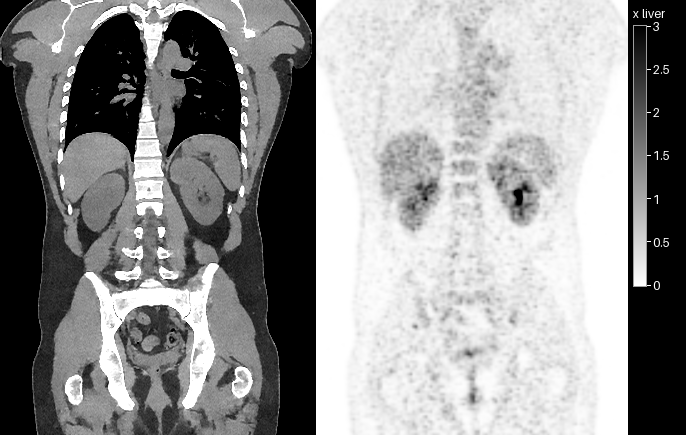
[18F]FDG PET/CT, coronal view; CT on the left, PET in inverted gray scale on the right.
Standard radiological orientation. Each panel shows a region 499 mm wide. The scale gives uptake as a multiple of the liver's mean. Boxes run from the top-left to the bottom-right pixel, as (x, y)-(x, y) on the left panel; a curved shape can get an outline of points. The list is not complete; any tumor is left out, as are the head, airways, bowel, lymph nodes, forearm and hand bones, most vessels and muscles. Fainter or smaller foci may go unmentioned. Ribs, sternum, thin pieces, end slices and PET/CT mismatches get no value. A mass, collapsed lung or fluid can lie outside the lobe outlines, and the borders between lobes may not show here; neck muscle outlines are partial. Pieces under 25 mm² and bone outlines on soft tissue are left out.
The plane lies in the back part of the trunk.
[{"structure": "right adrenal gland", "location": "(121, 164)-(125, 170)"}, {"structure": "left kidney", "location": "(170, 156)-(223, 224)", "uptake": "mean uptake 1.3 times the liver's"}, {"structure": "right kidney", "location": "(81, 171)-(123, 230)", "uptake": "mean uptake 1.4 times the liver's"}, {"structure": "liver", "location": "(63, 131)-(126, 200)", "uptake": "mean uptake on this slice 1.0 times the whole liver's mean"}, {"structure": "left lower lobe", "location": "(168, 86)-(240, 154)", "uptake": "mean uptake 0.3 times the liver's"}, {"structure": "right lower lobe", "location": "(65, 61)-(144, 158)", "uptake": "mean uptake 0.3 times the liver's"}, {"structure": "left upper lobe", "location": "(165, 10)-(240, 99)", "uptake": "mean uptake 0.3 times the liver's"}, {"structure": "right upper lobe", "location": "(77, 12)-(143, 70)", "uptake": "mean uptake 0.3 times the liver's"}, {"structure": "spleen", "location": "(192, 134)-(239, 189)", "uptake": "mean uptake 0.8 times the liver's"}, {"structure": "stomach", "location": "(182, 140)-(202, 155)"}, {"structure": "left atrium", "location": "(160, 89)-(165, 93)"}, {"structure": "aorta", "location": "(158, 99)-(174, 144) and (161, 41)-(179, 73)", "uptake": "mean uptake 0.8 times the liver's"}, {"structure": "pulmonary artery", "location": "(175, 59)-(189, 69)", "uptake": "mean uptake 0.9 times the liver's"}, {"structure": "left deep back muscles", "location": "(160, 0)-(170, 3)"}, {"structure": "right deep back muscles", "location": "(131, 0)-(146, 6)"}, {"structure": "left gluteus maximus", "location": "(225, 406)-(251, 434) and (240, 317)-(256, 364)", "uptake": "mean uptake 0.2 times the liver's"}, {"structure": "right gluteus maximus", "location": "(55, 340)-(70, 379) and (66, 425)-(89, 434) and (61, 317)-(68, 328) and (63, 407)-(67, 419)", "uptake": "mean uptake 0.2 times the liver's"}, {"structure": "left gluteus medius", "location": "(210, 271)-(249, 364)", "uptake": "mean uptake 0.2 times the liver's"}, {"structure": "right gluteus medius", "location": "(58, 276)-(95, 371)", "uptake": "mean uptake 0.2 times the liver's"}, {"structure": "left gluteus minimus", "location": "(214, 332)-(226, 356)"}, {"structure": "left psoas", "location": "(164, 182)-(185, 263)", "uptake": "mean uptake 0.1 times the liver's"}, {"structure": "left iliopsoas", "location": "(192, 275)-(198, 284)"}, {"structure": "right psoas", "location": "(117, 184)-(133, 244)", "uptake": "mean uptake 0.2 times the liver's"}, {"structure": "left ilium, acetabulum and ischium", "location": "(182, 262)-(218, 408)", "uptake": "mean uptake 0.4 times the liver's"}, {"structure": "right ilium, acetabulum and ischium", "location": "outline (88, 270) (92, 271) (106, 287) (108, 294) (111, 296) (112, 309) (120, 320) (112, 336) (120, 359) (123, 385) (132, 400) (131, 409) (122, 408) (110, 394) (107, 388) (107, 376) (100, 366) (99, 355) (103, 343) (100, 302) (91, 280) (84, 274)", "uptake": "mean uptake 0.4 times the liver's"}, {"structure": "sacrum", "location": "(112, 286)-(189, 319)", "uptake": "mean uptake 0.6 times the liver's"}, {"structure": "left femur", "location": "(232, 366)-(251, 398)", "uptake": "mean uptake 0.1 times the liver's"}, {"structure": "right femur", "location": "(65, 374)-(81, 404)", "uptake": "mean uptake 0.1 times the liver's"}, {"structure": "left scapula", "location": "outline (232, 0) (238, 0) (238, 1) (240, 4) (240, 5) (241, 6) (242, 6) (242, 9) (243, 10) (243, 13) (244, 14) (244, 16) (245, 17) (245, 23) (249, 29) (252, 29) (253, 30) (254, 30) (254, 35) (246, 35) (245, 34) (245, 32) (244, 31) (244, 16) (243, 15) (243, 11) (242, 10) (241, 10) (239, 8) (238, 5) (237, 4) (236, 4) (236, 2) (235, 1) (233, 1)"}, {"structure": "right scapula", "location": "outline (62, 0) (70, 0) (73, 4) (79, 4) (88, 0) (99, 0) (86, 1) (75, 6) (70, 11) (64, 22) (64, 34) (60, 48) (58, 51) (53, 51) (51, 46) (62, 35) (63, 20) (70, 9) (70, 6)"}, {"structure": "vertebrae (parts of 14 levels)", "location": "(147, 0)-(160, 5) and (130, 2)-(148, 15) and (157, 2)-(174, 15) and (142, 17)-(162, 38) and (146, 39)-(159, 51) and (147, 52)-(155, 61) and (140, 106)-(151, 119) and (136, 122)-(155, 136) and (135, 139)-(160, 154) and (133, 159)-(163, 176) and (135, 180)-(163, 198) and (136, 201)-(162, 214) and (133, 226)-(141, 236) and (158, 226)-(164, 235) and (121, 246)-(141, 258) and (157, 246)-(168, 256) and (115, 266)-(139, 279) and (159, 266)-(176, 278) and (140, 277)-(160, 284)", "uptake": "mean uptake 0.8 times the liver's"}, {"structure": "right ribs", "location": "outline (122, 5) (126, 7) (125, 10) (118, 11) (110, 16) (108, 15) (91, 29) (91, 26) (96, 19) (105, 11) (112, 7) and (135, 21)-(142, 29) and (75, 46)-(82, 55) and (68, 67)-(74, 75) and (63, 82)-(69, 91) and (62, 96)-(67, 105) and (60, 111)-(65, 123) and (60, 129)-(64, 141) and (58, 150)-(61, 163) and (60, 175)-(62, 189) and (68, 205)-(71, 214)"}, {"structure": "left ribs", "location": "(175, 4)-(198, 11) and (205, 15)-(224, 29) and (163, 22)-(167, 29) and (229, 47)-(236, 55) and (235, 64)-(242, 73) and (240, 81)-(246, 89) and (241, 97)-(246, 105) and (241, 114)-(246, 125) and (241, 130)-(245, 146) and (242, 154)-(246, 168) and (239, 186)-(243, 196) and (228, 207)-(231, 214)"}]
On PET there is increased uptake at (182, 182)-(184, 185) and (196, 184)-(214, 215), in or next to the left kidney (highest among them: peak over 3 x liver, where the scale ends). Increased uptake in or close to the right kidney lies at (96, 204)-(97, 209), (100, 184)-(105, 189) and (105, 184)-(115, 200); brightest of these: peak over 3 x liver, where the scale ends.